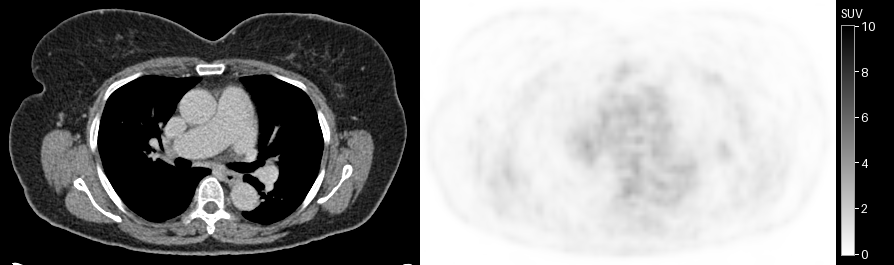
18F-FDG PET/CT, transverse slice; CT on the left, PET in inverted gray scale on the right.
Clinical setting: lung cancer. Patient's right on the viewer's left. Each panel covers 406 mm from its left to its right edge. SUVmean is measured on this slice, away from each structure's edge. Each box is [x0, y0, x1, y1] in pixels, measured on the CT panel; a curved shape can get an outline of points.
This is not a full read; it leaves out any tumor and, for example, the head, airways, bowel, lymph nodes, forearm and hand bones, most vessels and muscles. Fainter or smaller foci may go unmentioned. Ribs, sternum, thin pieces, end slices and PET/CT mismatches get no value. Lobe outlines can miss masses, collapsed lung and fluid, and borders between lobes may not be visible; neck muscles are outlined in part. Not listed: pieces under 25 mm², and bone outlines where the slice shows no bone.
The slice passes through the chest.
[{"structure": "left lower lobe", "location": "[243, 174, 314, 223]", "uptake": "SUVmean 0.7"}, {"structure": "right lower lobe", "location": "[123, 168, 208, 221]", "uptake": "SUVmean 0.6"}, {"structure": "left upper lobe", "location": "[241, 76, 322, 180]", "uptake": "SUVmean 0.6"}, {"structure": "right upper lobe", "location": "[98, 76, 199, 198]", "uptake": "SUVmean 0.5"}, {"structure": "aorta", "location": "[178, 90, 214, 123] and [231, 181, 257, 210]", "uptake": "SUVmean 1.9"}, {"structure": "pulmonary artery", "location": "[171, 88, 250, 157] and [266, 168, 276, 180]", "uptake": "SUVmean 1.9"}, {"structure": "left deep back muscles", "location": "[215, 221, 247, 238]", "uptake": "SUVmean 1.2"}, {"structure": "right deep back muscles", "location": "[177, 221, 205, 237]", "uptake": "SUVmean 0.9"}, {"structure": "left scapula", "location": "[318, 165, 351, 202]"}, {"structure": "right scapula", "location": "[74, 178, 120, 220]"}, {"structure": "sternum", "location": "[196, 64, 224, 74]"}, {"structure": "vertebrae (parts of two levels)", "location": "[183, 178, 232, 225] and [207, 226, 214, 232]", "uptake": "SUVmean 2.5"}, {"structure": "right ribs", "location": "[104, 74, 139, 100] and [91, 118, 99, 150] and [98, 168, 125, 212]"}, {"structure": "left ribs", "location": "[277, 76, 305, 90] and [318, 113, 328, 143] and [303, 171, 324, 207]"}]